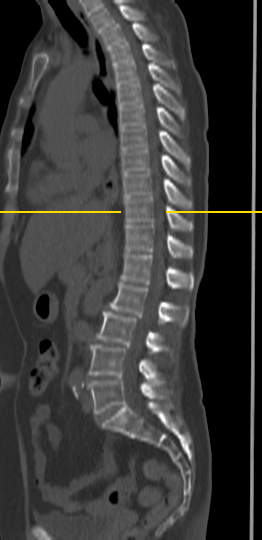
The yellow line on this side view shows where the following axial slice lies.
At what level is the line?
The slice is at T11.
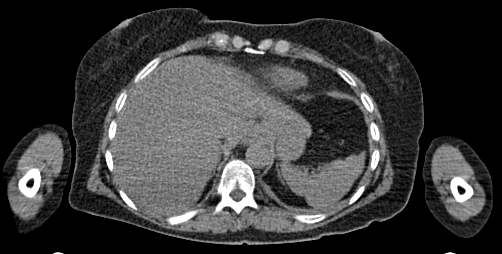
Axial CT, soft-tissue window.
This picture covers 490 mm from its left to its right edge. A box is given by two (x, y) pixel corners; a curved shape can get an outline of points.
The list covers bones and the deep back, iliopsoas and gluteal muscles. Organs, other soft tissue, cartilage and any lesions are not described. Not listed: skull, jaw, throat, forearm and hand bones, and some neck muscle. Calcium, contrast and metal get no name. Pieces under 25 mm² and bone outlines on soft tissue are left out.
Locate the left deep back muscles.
At (243, 210)-(290, 231).
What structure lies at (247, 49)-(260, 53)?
Sternum.
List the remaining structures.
Left 9th rib: (371, 152)-(377, 169)
Right 10th rib: (120, 192)-(136, 209)
Right 9th rib: (106, 152)-(113, 171)
Left 10th rib: (349, 187)-(364, 203)
Right 7th rib: (115, 95)-(125, 111)
Right 6th rib: (135, 59)-(157, 81)
Right 11th rib: (169, 212)-(194, 223)
Left 8th rib: (371, 124)-(377, 140)
Left 6th rib: (340, 70)-(356, 84)
Right deep back muscles: (192, 210)-(234, 231)
Left humerus: (451, 177)-(472, 202)
Right humerus: (19, 168)-(40, 197)
Left 11th rib: (295, 215)-(323, 221)
Left 7th rib: (361, 95)-(373, 111)
Right 8th rib: (109, 122)-(116, 138)
T11 vertebra: (215, 161)-(257, 212)